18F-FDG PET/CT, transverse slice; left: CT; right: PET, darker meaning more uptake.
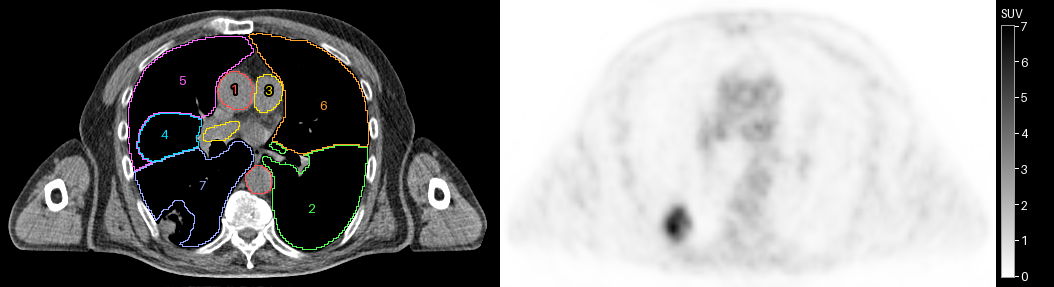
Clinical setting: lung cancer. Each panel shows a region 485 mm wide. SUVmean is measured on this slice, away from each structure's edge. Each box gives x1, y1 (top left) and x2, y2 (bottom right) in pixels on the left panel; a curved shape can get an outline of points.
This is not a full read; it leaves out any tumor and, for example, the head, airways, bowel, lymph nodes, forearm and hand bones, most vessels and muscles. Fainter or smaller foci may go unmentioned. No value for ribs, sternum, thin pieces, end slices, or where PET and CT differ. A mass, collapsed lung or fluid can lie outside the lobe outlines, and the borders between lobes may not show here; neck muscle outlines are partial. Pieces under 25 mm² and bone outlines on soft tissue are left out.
The slice passes through the chest.
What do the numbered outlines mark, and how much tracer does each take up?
1: aorta, SUVmean about 2.0
2: left lower lobe, SUVmean about 0.4
3: pulmonary artery, SUVmean about 1.9
4: right middle lobe, SUVmean about 0.3
5: right upper lobe, SUVmean about 0.3
6: left upper lobe, SUVmean about 0.3
7: right lower lobe, SUVmean about 0.5
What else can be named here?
Left atrium: x1=246 y1=127 x2=261 y2=140
Left deep back muscles: x1=256 y1=250 x2=290 y2=266; SUVmean about 1.1
Right deep back muscles: x1=206 y1=250 x2=242 y2=266; SUVmean about 1.1
Left humerus: x1=428 y1=177 x2=449 y2=208; SUVmean about 0.6
Right humerus: x1=45 y1=178 x2=67 y2=210; SUVmean about 0.5
Sternum: x1=223 y1=19 x2=253 y2=33
Vertebrae (parts of two levels): x1=226 y1=191 x2=270 y2=229 and x1=231 y1=233 x2=242 y2=243 and x1=252 y1=234 x2=264 y2=243 and x1=234 y1=244 x2=262 y2=260
Right ribs: x1=139 y1=45 x2=167 y2=70 and x1=122 y1=88 x2=131 y2=106 and x1=119 y1=122 x2=127 y2=140 and x1=123 y1=156 x2=133 y2=180 and x1=139 y1=202 x2=158 y2=237 and outline 223,220 231,230 228,240 210,251 200,252 203,247 213,242 221,234
Left ribs: x1=323 y1=45 x2=350 y2=64 and x1=360 y1=81 x2=372 y2=100 and x1=369 y1=119 x2=376 y2=138 and x1=366 y1=156 x2=375 y2=181 and x1=340 y1=208 x2=362 y2=244 and outline 271,223 273,223 273,230 277,238 288,247 298,251 298,255 284,253 266,238 264,231
A focus of increased uptake lies in the right lung field, in or next to the right lower lobe, at x1=165 y1=208 x2=188 y2=240; peak SUV 6.6 in this picture.